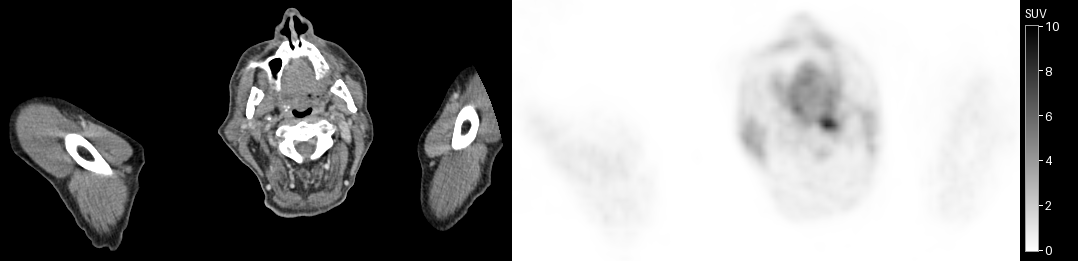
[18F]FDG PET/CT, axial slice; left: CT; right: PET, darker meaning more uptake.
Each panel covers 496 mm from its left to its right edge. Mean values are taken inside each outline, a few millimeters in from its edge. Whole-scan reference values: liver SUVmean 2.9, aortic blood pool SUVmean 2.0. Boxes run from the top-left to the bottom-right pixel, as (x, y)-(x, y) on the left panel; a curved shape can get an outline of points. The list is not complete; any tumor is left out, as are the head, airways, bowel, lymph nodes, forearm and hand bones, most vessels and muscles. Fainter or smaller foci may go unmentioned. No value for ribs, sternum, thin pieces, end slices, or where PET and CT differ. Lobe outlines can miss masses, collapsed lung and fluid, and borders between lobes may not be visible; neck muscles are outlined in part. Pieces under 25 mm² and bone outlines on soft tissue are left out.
Level of the upper cervical spine.
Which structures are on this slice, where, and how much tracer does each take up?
The left humerus is at (452, 105)-(477, 150), mean SUV 0.5. The right humerus is at (64, 133)-(112, 176), mean SUV 0.8. Cervical vertebra, (276, 120)-(333, 162), mean SUV 1.5.
There is a focus of increased uptake at the level of the upper neck, near the midline, next to the spine (SUV up to 8.5 here), at (303, 89)-(326, 131). A focus of increased uptake lies at the level of the upper neck, right of the midline, in front of the spine, at (277, 70)-(305, 120); SUV up to 5.6 here. Uptake next to a vertebra can come from degenerative change or muscle, though infection, inflammation or a tumor can look alike.